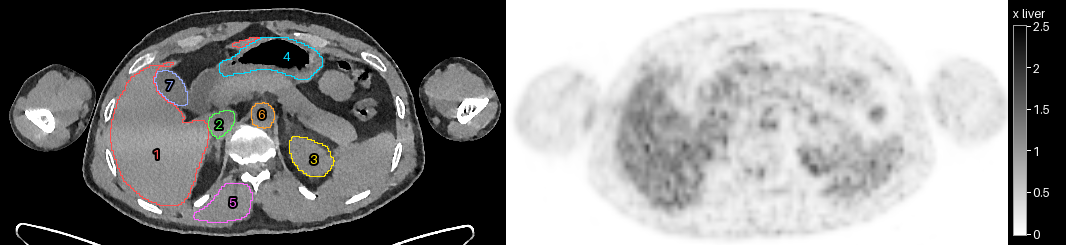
FDG PET/CT, transverse slice; CT on the left, PET in inverted gray scale on the right.
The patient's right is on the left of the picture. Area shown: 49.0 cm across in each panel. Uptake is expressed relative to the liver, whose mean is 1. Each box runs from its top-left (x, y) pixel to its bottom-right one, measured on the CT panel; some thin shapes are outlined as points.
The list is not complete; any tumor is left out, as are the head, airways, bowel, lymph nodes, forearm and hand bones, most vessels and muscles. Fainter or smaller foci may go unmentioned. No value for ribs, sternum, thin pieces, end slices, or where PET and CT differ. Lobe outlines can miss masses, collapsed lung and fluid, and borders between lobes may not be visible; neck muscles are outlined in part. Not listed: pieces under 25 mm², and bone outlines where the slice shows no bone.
Abdominal level.
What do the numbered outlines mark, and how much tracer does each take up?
1: liver, here 1.0 times the whole liver's mean
2: inferior vena cava, mean uptake 0.8 times the liver's
3: left kidney, mean uptake 0.9 times the liver's
4: stomach, mean uptake 0.3 times the liver's
5: right deep back muscles, mean uptake 0.2 times the liver's
6: aorta, mean uptake 0.8 times the liver's
7: gallbladder, mean uptake 0.5 times the liver's
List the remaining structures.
Left adrenal gland: (283, 116) to (291, 130)
Right adrenal gland: (208, 137) to (222, 158)
Pancreas: outline (257, 70) (284, 74) (315, 106) (350, 122) (356, 138) (348, 144) (341, 144) (315, 130) (304, 116) (286, 109) (273, 90) (251, 90) (228, 102) (217, 101) (214, 94) (223, 77); mean uptake 0.6 times the liver's
Spleen: (320, 133) to (394, 196); mean uptake 0.8 times the liver's
Portal and splenic vein: (292, 114) to (307, 126)
Left deep back muscles: (261, 180) to (326, 219); mean uptake 0.3 times the liver's
Left humerus: (457, 96) to (488, 124); mean uptake 0.2 times the liver's
Right humerus: (25, 108) to (55, 132); mean uptake 0.2 times the liver's
Vertebrae (parts of two levels): (231, 126) to (268, 147) and (249, 157) to (264, 161) and (242, 172) to (268, 191)
Right ribs: (128, 55) to (153, 73) and (105, 100) to (113, 120) and (107, 151) to (115, 176) and (194, 195) to (209, 206) and (139, 200) to (161, 213)
Left ribs: (362, 54) to (386, 71) and (396, 97) to (404, 117) and (391, 144) to (401, 170) and (299, 188) to (315, 198) and (345, 191) to (369, 203)